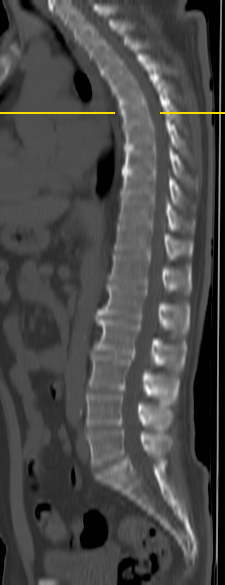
The yellow line on this side view shows where the following axial slice lies.
The slice is at T6.
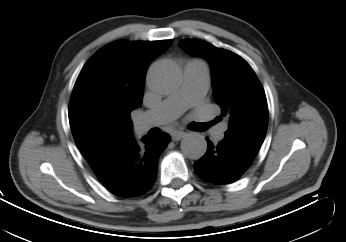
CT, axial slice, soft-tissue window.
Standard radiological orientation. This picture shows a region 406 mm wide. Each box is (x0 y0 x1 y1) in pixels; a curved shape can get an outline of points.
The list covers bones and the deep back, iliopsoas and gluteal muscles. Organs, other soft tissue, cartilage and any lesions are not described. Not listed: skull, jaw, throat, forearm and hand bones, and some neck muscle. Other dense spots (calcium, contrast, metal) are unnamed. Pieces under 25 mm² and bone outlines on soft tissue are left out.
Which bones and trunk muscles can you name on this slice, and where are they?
T6 vertebra at (161 153 187 183) and (161 186 192 202). Left 3rd rib: (233 49 257 71). The left 4th rib is at (265 86 273 116). Left 5th rib at (259 137 270 162). Left 6th rib at (226 178 247 191). Right 3rd rib at (69 63 82 89). Right 4th rib: (62 107 69 132). The right 5th rib is at (69 146 81 165). Right 6th rib: outline 89,178 93,179 108,192 115,201 107,200 100,195 88,182 87,179. Sternum: (148 28 174 40). Left scapula at outline 295,140 301,141 303,146 294,150 283,162 279,171 263,183 255,192 259,183 268,179 279,168 281,161 289,153. Right scapula at outline 44,163 51,165 54,173 66,186 90,197 93,201 77,195 64,187 53,175 43,172 41,166. Left deep back muscles at (183 193 211 207). The right deep back muscles are at (147 198 175 212).